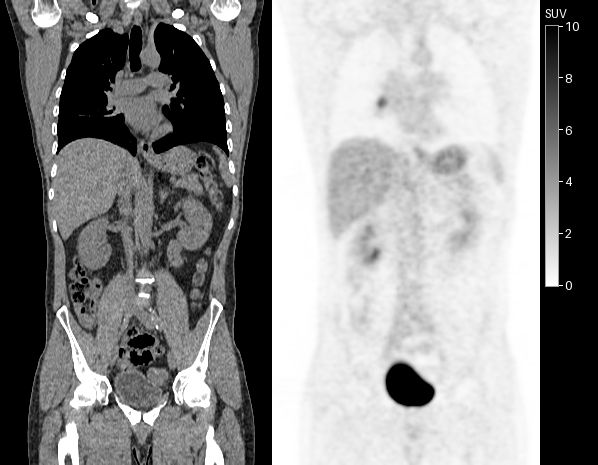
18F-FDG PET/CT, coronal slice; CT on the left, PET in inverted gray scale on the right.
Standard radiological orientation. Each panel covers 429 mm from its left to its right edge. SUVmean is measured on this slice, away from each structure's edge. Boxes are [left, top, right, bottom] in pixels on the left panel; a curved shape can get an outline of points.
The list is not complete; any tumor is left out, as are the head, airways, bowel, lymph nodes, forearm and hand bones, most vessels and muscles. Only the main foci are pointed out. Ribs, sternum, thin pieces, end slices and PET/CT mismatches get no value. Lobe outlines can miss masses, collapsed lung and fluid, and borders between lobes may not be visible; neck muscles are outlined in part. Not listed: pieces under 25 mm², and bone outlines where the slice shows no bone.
The plane lies in the middle of the trunk.
Left adrenal: [159, 189, 167, 201]. Bladder [114, 371, 161, 406]: peak above the display maximum of SUV 10. Left kidney, [174, 197, 211, 250], mean SUV 2.6, similar to the liver. The right kidney is at [77, 216, 111, 269], mean SUV 3.2, similar to the liver. Liver [53, 139, 127, 239] and [131, 159, 138, 185]: mean SUV 2.9. Lower lobe of the left lung, [153, 120, 227, 155], mean SUV 0.5, well below the liver. Lower lobe of the right lung outline 121,114 122,123 131,137 127,139 128,145 135,141 135,153 133,155 123,145 118,145 103,138 93,138 92,136 75,138 65,143 57,151 57,142 60,137 81,127 117,124 120,121: mean SUV 0.6, well below the liver. Middle lobe of the right lung [57, 99, 120, 138]: mean SUV 0.5, well below the liver. Upper lobe of the left lung, [153, 24, 224, 128], mean SUV 0.5, well below the liver. The upper lobe of the right lung is at [59, 30, 127, 106], mean SUV 0.5, well below the liver. Pancreas [174, 174, 202, 192]: mean SUV 2.5, similar to the liver. Spleen: outline 212,148 216,148 220,155 225,159 224,175 221,173 219,168 219,156. Stomach with its contents [153, 146, 196, 173]: mean SUV 3.8, above the liver. The heart muscle is at [157, 126, 169, 136]. The left atrium is at [125, 97, 159, 130], mean SUV 2.0, below the liver. Aorta [136, 180, 150, 246] and [140, 51, 160, 66]: mean SUV 2.1, below the liver. Right iliac artery: [115, 332, 120, 346]. The left iliac vein is at [167, 351, 175, 368], mean SUV 1.6, below the liver. Right iliac vein: [109, 347, 117, 365]. IVC, [118, 154, 133, 291], mean SUV 2.3, below the liver. Portal or splenic vein at [170, 178, 178, 183]. The pulmonary artery is at [114, 73, 166, 96], mean SUV 1.9, below the liver. Left gluteus medius [215, 315, 237, 389]: mean SUV 0.6. The right gluteus medius is at [38, 324, 60, 398], mean SUV 0.6. Left gluteus minimus, outline 214,334 217,341 214,372 224,384 223,393 221,393 217,382 212,376 209,366 209,345, mean SUV 0.6. Right gluteus minimus [59, 330, 70, 380]: mean SUV 0.7. Left iliopsoas muscle [158, 272, 209, 368] and [200, 416, 208, 428]: mean SUV 0.8. The right iliopsoas muscle is at [70, 274, 123, 372] and [76, 416, 84, 430], mean SUV 0.8. Left iliac bone and acetabulum, outline 212,298 219,302 221,310 211,330 207,351 207,365 203,380 191,381 183,393 182,391 180,392 182,402 176,402 171,395 173,382 179,371 191,366 198,355 210,323, mean SUV 1.0. Left pubis, [143, 405, 162, 425], mean SUV 1.2. Right iliac bone and acetabulum, outline 61,306 66,307 70,331 86,365 94,373 103,375 110,386 113,396 105,404 98,400 91,387 79,380 75,372 71,341 57,316 57,311, mean SUV 1.0. Right pubis, [118, 403, 139, 425], mean SUV 1.2. The left clavicle is at [172, 9, 182, 18]. The right clavicle is at [86, 13, 97, 23], mean SUV 0.6. Left femur, [183, 381, 209, 408] and [205, 426, 222, 464], mean SUV 0.6. Right femur [58, 420, 78, 464] and [70, 382, 95, 410]: mean SUV 0.7. Left humerus [211, 0, 240, 20]: mean SUV 0.5. Right humerus, [32, 0, 60, 27], mean SUV 0.7. Vertebrae (parts of two levels): [127, 2, 138, 8] and [136, 279, 152, 282] and [139, 291, 147, 297]. Right ribs: [85, 30, 98, 36] and [71, 43, 77, 51] and [61, 69, 65, 78] and [56, 88, 60, 96] and [54, 107, 58, 115] and [52, 124, 56, 134] and [53, 142, 56, 153] and [51, 163, 56, 175] and [49, 187, 52, 198] and [53, 219, 56, 230]. Left ribs at [173, 24, 184, 31] and [193, 36, 200, 44] and [210, 60, 214, 68] and [219, 84, 224, 95] and [225, 103, 229, 113] and [226, 122, 230, 132] and [228, 139, 231, 151] and [230, 161, 233, 171] and [233, 186, 236, 194] and [228, 217, 232, 228].
Increased uptake in or close to the bladder lies at [113, 362, 162, 406]; peak above the display maximum of SUV 10. On PET there is increased uptake at [96, 249, 106, 260], in or next to the right kidney (SUV up to 6.4 here).
Focal uptake in the chest, right of the midline, next to the middle lobe of the right lung, at [106, 97, 113, 106]: SUV up to 5.8 here.